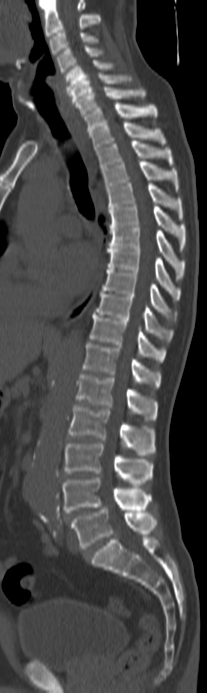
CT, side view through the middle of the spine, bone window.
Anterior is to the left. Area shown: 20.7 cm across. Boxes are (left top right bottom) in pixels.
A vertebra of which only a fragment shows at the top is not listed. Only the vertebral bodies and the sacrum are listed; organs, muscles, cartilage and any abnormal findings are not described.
The vertebral bodies shown are:
- C2: (44 0 62 35) (only partly shown)
- C3: (50 33 66 52)
- C4: (58 52 74 68)
- C5: (67 68 83 83)
- C6: (69 81 89 96)
- C7: (77 96 94 111)
- T1: (86 110 102 128)
- T2: (92 129 110 146)
- T3: (98 147 119 165)
- T4: (103 165 127 185)
- T5: (108 186 133 206)
- T6: (111 207 138 227)
- T7: (111 228 139 248)
- T8: (111 251 139 270)
- T9: (105 273 136 293)
- T10: (99 295 131 317)
- T11: (92 318 124 342)
- T12: (84 345 117 371)
- L1: (78 375 111 404)
- L2: (70 408 107 435)
- L3: (64 444 102 470)
- L4: (63 479 100 509)
- L5: (73 510 110 546)
- Sacrum and coccyx: (92 537 183 683)